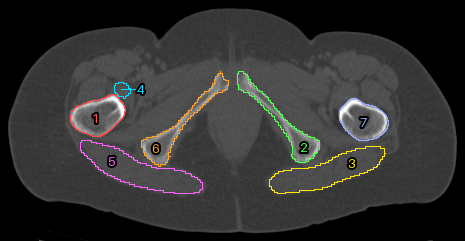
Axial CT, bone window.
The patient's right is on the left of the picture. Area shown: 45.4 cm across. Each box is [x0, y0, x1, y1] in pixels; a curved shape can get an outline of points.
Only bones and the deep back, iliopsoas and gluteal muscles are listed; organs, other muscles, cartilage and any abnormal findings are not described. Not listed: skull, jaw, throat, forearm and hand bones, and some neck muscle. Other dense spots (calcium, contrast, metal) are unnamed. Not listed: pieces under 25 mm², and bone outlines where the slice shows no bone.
The slice passes through the pelvis.
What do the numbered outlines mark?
1: right femur
2: left ischium and pubic bone
3: left gluteus maximus
4: right iliopsoas
5: right gluteus maximus
6: right ischium and pubic bone
7: left femur
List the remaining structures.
Left iliopsoas: [335, 85, 354, 99]